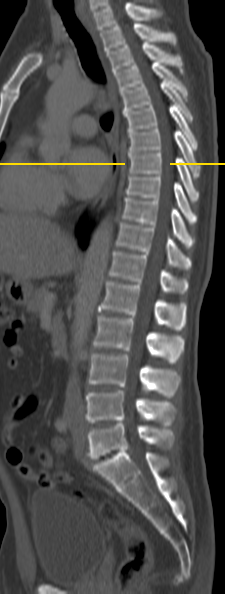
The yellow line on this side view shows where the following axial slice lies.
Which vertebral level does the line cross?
The line runs through the body of T8.
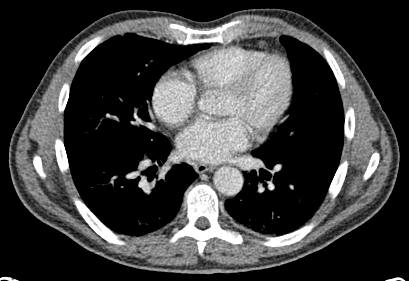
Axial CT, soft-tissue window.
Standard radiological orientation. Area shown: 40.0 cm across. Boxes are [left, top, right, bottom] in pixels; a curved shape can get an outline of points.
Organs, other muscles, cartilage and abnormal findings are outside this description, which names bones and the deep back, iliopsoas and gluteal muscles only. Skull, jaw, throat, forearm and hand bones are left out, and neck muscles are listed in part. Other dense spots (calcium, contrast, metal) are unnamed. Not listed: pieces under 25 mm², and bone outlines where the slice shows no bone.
Labeled structures:
Part of T7: [198, 242, 204, 251]
T8 vertebra: [170, 185, 241, 242]
Left 5th rib: [325, 52, 344, 87]
Left 6th rib: [345, 111, 354, 139]
Left 7th rib: [328, 163, 346, 198]
Left 8th rib: outline 308,226 306,233 297,241 281,245 264,244 270,239 287,236
Right 5th rib: [76, 40, 97, 61]
Right 6th rib: [59, 85, 67, 111]
Right 7th rib: [56, 142, 67, 171]
Right 8th rib: outline 79,202 124,244 116,244 99,235 82,215 78,207
Sternum: [184, 28, 223, 43]
Left scapula: [365, 154, 378, 177]
Right scapula: [34, 157, 43, 176]
Left deep back muscles: [207, 240, 252, 259]
Right deep back muscles: [151, 239, 197, 259]